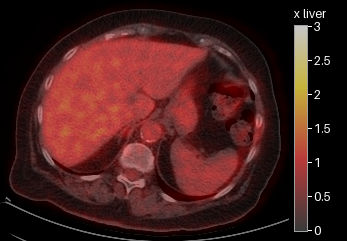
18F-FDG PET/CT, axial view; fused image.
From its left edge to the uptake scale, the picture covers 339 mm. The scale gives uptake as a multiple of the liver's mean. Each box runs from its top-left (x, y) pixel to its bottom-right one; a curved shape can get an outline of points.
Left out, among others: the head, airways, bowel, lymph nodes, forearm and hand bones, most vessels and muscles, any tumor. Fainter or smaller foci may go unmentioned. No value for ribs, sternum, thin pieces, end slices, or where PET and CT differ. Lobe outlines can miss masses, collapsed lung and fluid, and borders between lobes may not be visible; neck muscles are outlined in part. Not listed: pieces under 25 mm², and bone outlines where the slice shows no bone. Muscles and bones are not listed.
Lower chest and upper abdomen.
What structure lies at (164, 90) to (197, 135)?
Stomach, mean uptake 0.9 times the liver's.
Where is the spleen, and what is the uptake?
At (169, 138) to (236, 195); mean uptake 0.8 times the liver's.
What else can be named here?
Aorta: (140, 122) to (161, 141); mean uptake 0.9 times the liver's
Left lower lobe: outline (158, 177) (169, 188) (181, 195) (204, 197) (193, 200) (176, 199) (163, 190)
Right adrenal gland: (116, 127) to (126, 144)
Liver: (43, 40) to (206, 165); mean uptake on this slice 1.0 times the whole liver's mean
Inferior vena cava: (123, 113) to (139, 124)